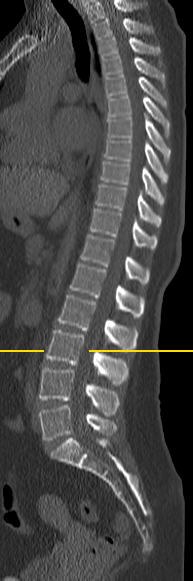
Sagittal CT along the spine; the yellow line, broken over the vertebra, marks the level of the next picture.
The line runs through the body of L3.
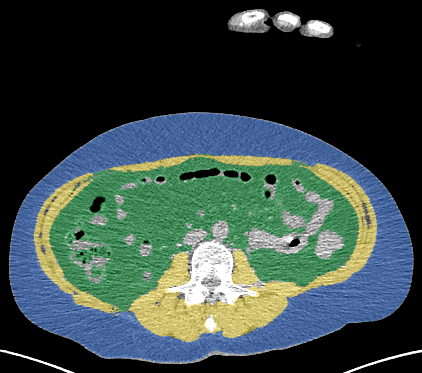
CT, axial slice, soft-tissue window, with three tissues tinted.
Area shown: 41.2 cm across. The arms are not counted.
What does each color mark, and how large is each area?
Green: visceral fat, 238 cm²
Yellow: skeletal muscle, 126 cm²
Blue: subcutaneous fat, 292 cm²